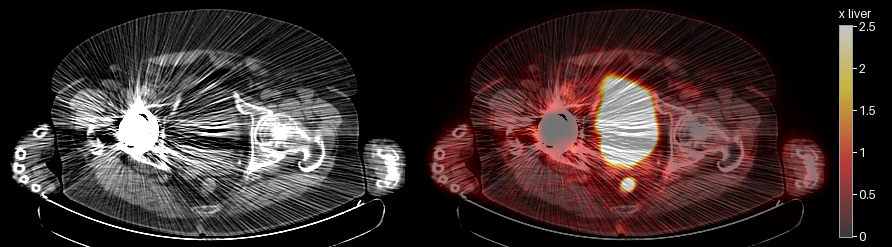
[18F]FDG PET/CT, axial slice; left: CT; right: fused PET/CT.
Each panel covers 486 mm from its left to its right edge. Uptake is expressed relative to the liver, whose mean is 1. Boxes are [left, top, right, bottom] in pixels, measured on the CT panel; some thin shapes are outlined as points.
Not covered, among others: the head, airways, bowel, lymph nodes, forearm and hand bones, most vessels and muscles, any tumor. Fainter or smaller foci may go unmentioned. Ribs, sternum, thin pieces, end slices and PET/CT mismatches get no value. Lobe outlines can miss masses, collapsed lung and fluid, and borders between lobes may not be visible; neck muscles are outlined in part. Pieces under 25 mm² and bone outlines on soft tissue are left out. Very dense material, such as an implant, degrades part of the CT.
The slice passes through the pelvis.
[{"structure": "urinary bladder", "location": "[184, 84, 228, 133] and [184, 77, 197, 88]", "uptake": "peak above 2.5 times the liver's mean, the top of the scale"}, {"structure": "left femoral artery", "location": "[272, 91, 280, 99]"}, {"structure": "right femoral artery", "location": "[138, 86, 148, 94]"}, {"structure": "left femoral vein", "location": "[260, 90, 271, 99]"}, {"structure": "right femoral vein", "location": "[148, 91, 155, 98]"}, {"structure": "left gluteus maximus", "location": "[229, 174, 317, 214]", "uptake": "mean uptake 0.3 times the liver's"}, {"structure": "right gluteus maximus", "location": "[92, 158, 181, 217]", "uptake": "mean uptake 0.3 times the liver's"}, {"structure": "left iliopsoas", "location": "[281, 100, 301, 118]", "uptake": "mean uptake 0.2 times the liver's"}, {"structure": "left hip bone around the acetabulum", "location": "outline 238,98 271,111 272,114 257,129 257,137 284,155 278,162 261,167 248,175 245,171 251,158 251,126 248,117 237,107", "uptake": "mean uptake 0.5 times the liver's"}, {"structure": "right hip bone", "location": "[120, 98, 177, 169]", "uptake": "mean uptake 0.6 times the liver's"}, {"structure": "coccyx or lowest sacrum", "location": "[197, 206, 216, 212]"}, {"structure": "left femur", "location": "[259, 113, 324, 171]", "uptake": "mean uptake 0.2 times the liver's"}, {"structure": "right femur", "location": "[116, 111, 150, 146] and [92, 144, 100, 152]", "uptake": "mean uptake 0.1 times the liver's"}]
Increased uptake in or close to the urinary bladder lies at [178, 78, 237, 162]; peak above 2.5 times the liver's mean, the top of the scale.
There is increased uptake outside the named organs at [203, 178, 215, 190] (peak above 2.5 times the liver's mean, the top of the scale). Uptake is also increased at [194, 157, 219, 166] (peak above 2.5 times the liver's mean, the top of the scale).